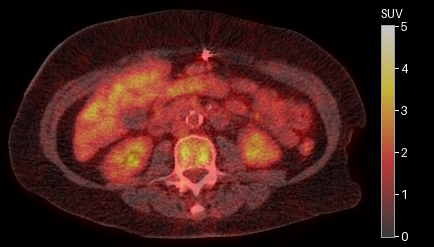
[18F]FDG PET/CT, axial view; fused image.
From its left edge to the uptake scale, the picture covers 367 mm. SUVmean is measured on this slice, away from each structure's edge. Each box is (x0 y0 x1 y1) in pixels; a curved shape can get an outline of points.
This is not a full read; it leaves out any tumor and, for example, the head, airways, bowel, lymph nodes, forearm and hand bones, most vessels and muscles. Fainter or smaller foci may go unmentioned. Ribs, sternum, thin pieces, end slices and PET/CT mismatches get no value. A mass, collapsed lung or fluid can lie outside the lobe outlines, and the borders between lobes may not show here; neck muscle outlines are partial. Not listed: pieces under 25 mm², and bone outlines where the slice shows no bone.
Abdominal level.
| Structure | Location | Uptake |
|---|---|---|
| gallbladder | (131 108 146 125) | - |
| left kidney | (238 128 280 167) | SUVmean 2.4 |
| right kidney | (101 137 152 179) | SUVmean 2.2 |
| liver | (73 60 170 161) and (187 66 200 71) | SUVmean 2.2 |
| pancreas | (165 100 187 114) | - |
| stomach | (179 74 227 96) | SUVmean 2.0 |
| aorta | (185 112 203 127) | - |
| inferior vena cava | (171 120 187 134) | - |
| left deep back muscles | (204 180 264 216) | SUVmean 0.8 |
| right deep back muscles | (127 186 190 218) | SUVmean 0.7 |
| left psoas | (218 139 244 168) | SUVmean 0.8 |
| right psoas | (150 142 169 173) | SUVmean 0.8 |
| vertebrae (parts of two levels) | (159 135 224 195) and (191 205 201 210) | SUVmean 2.8 |